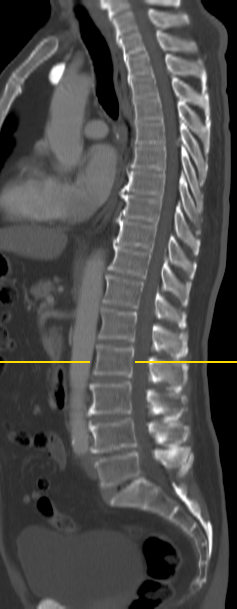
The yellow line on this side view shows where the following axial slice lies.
Level: L2.
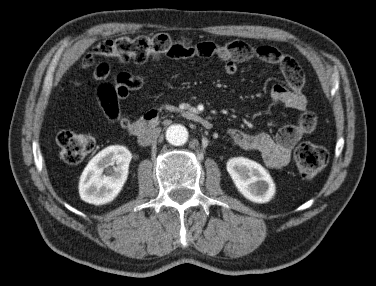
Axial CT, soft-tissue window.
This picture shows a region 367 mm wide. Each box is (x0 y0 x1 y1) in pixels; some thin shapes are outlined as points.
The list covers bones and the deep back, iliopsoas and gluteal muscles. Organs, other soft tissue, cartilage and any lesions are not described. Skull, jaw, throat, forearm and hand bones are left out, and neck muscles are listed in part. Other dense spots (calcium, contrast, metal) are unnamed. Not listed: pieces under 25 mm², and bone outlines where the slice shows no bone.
On this slice:
- L2: outline 172,150 194,155 199,166 197,188 200,193 225,204 209,203 207,211 199,202 186,206 182,210 185,243 180,239 181,218 176,206 163,203 157,211 153,205 137,209 160,193 157,158
- Left rib 11: (335 138 344 154)
- Left rib 12: (298 200 313 209)
- Right rib 11: (34 141 40 168)
- Right rib 12: (64 203 82 214)
- Left paraspinal muscles: (189 207 262 253)
- Right paraspinal muscles: (101 212 177 254)
- Left psoas muscle: (205 160 220 193)
- Right psoas muscle: (138 161 153 194)